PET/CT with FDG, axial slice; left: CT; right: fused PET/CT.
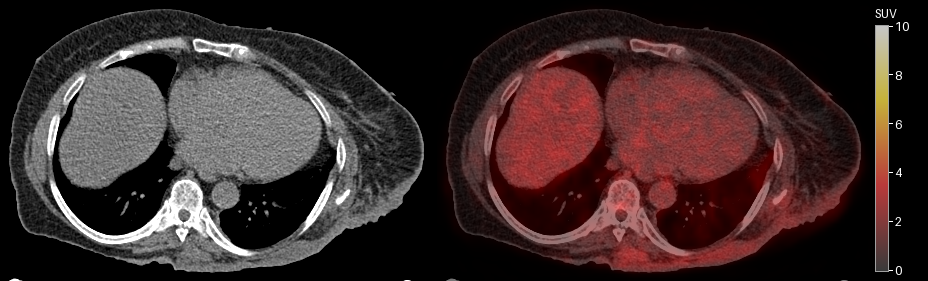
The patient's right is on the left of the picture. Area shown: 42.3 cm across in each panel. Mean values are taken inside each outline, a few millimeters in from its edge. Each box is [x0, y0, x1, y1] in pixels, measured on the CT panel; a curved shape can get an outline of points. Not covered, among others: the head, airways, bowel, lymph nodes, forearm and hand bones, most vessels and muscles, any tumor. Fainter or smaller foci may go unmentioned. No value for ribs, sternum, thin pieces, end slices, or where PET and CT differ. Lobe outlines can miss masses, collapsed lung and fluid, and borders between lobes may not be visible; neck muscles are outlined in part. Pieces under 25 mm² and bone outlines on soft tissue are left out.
Level of the lung bases and upper abdomen.
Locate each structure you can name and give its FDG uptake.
The liver is at [60, 68, 165, 185], mean SUV 2.6. Lower lobe of the left lung [220, 177, 321, 248]: mean SUV 1.3. Lower lobe of the right lung, [54, 142, 176, 234] and [58, 98, 74, 134], mean SUV 1.1. Middle lobe of the right lung, [112, 55, 176, 94], mean SUV 0.8. Upper lobe of the left lung: [289, 149, 334, 191]. The heart muscle is at outline 265,97 297,98 307,103 316,112 321,131 313,153 299,167 276,177 252,177 245,173 243,166 264,169 288,162 306,147 312,131 312,120 307,111 285,105 223,124 226,115, mean SUV 1.8. Left atrium, [181, 132, 242, 170], mean SUV 2.1. Right atrium [169, 77, 220, 134]: mean SUV 1.8. Left ventricle [225, 106, 311, 168]: mean SUV 2.1. Right ventricle [203, 69, 293, 116]: mean SUV 2.0. Aorta, [212, 182, 239, 208], mean SUV 2.2. Left paraspinal muscles [186, 232, 219, 256]: mean SUV 1.9. The right paraspinal muscles are at [146, 229, 177, 247], mean SUV 1.4. The left scapula is at [337, 191, 348, 204]. The sternum is at [192, 39, 233, 56]. The vertebrae (parts of two levels) are at [157, 180, 204, 231] and [177, 228, 187, 239], mean SUV 2.2. The right ribs are at [100, 52, 121, 67] and [64, 77, 82, 102] and [48, 117, 59, 156] and outline 52,183 71,213 88,228 104,235 125,235 142,228 165,202 169,211 147,235 126,242 101,242 81,231 64,214 55,199. Left ribs at [308, 92, 330, 125] and [337, 142, 344, 170] and outline 328,185 331,185 330,191 321,210 310,225 298,234 305,227 306,219 and outline 203,208 220,234 247,254 223,247 208,234 200,217.